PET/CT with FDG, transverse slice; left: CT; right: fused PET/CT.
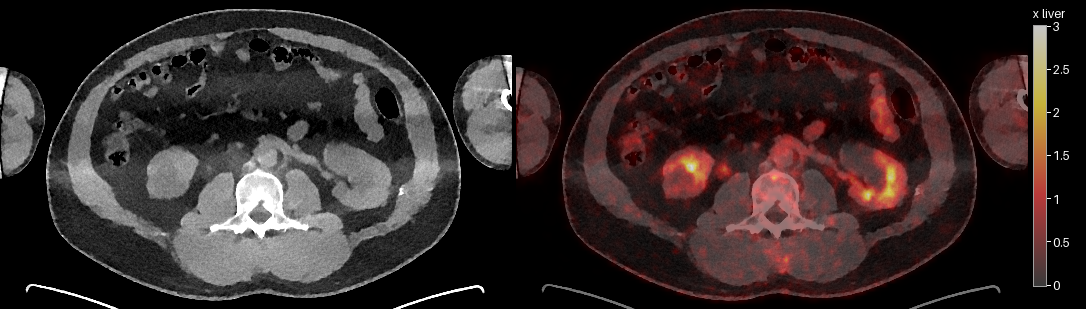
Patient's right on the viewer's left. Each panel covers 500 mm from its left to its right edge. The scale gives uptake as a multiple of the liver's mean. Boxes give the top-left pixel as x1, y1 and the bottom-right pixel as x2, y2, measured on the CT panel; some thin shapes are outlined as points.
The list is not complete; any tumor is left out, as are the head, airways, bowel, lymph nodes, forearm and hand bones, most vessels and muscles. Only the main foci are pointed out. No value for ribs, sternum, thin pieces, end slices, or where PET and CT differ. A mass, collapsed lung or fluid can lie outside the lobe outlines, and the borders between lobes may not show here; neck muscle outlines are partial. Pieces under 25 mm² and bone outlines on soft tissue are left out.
Abdomen.
[{"structure": "left kidney", "location": "x1=333 y1=150 x2=390 y2=208", "uptake": "mean uptake 1.2 times the liver's"}, {"structure": "right kidney", "location": "x1=147 y1=148 x2=197 y2=198", "uptake": "mean uptake 1.1 times the liver's"}, {"structure": "aorta", "location": "x1=256 y1=145 x2=277 y2=167", "uptake": "mean uptake 0.8 times the liver's"}, {"structure": "inferior vena cava", "location": "x1=235 y1=143 x2=250 y2=159"}, {"structure": "left deep back muscles", "location": "x1=269 y1=228 x2=345 y2=279", "uptake": "mean uptake 0.2 times the liver's"}, {"structure": "right deep back muscles", "location": "x1=178 y1=232 x2=257 y2=282", "uptake": "mean uptake 0.2 times the liver's"}, {"structure": "left psoas", "location": "x1=286 y1=171 x2=317 y2=213", "uptake": "mean uptake 0.2 times the liver's"}, {"structure": "right psoas", "location": "x1=198 y1=174 x2=233 y2=216", "uptake": "mean uptake 0.2 times the liver's"}, {"structure": "vertebra", "location": "outline 258,169 272,174 280,182 283,215 307,228 294,225 269,227 261,241 249,225 243,230 210,230 213,225 235,216 238,208 236,183 245,174", "uptake": "mean uptake 0.6 times the liver's"}]
Increased uptake in or close to the left kidney lies at x1=349 y1=192 x2=354 y2=198 and x1=369 y1=169 x2=377 y2=195; highest among them: peak uptake 2.8 times the liver's mean. On PET there is increased uptake at x1=168 y1=161 x2=180 y2=171, in or next to the right kidney (peak over 3 x liver, where the scale ends).